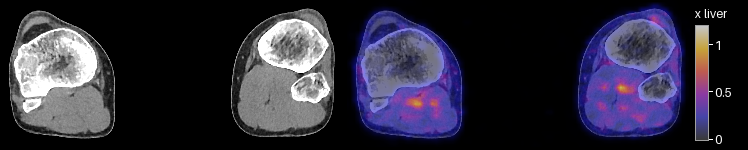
FDG PET/CT, axial view; CT on the left, PET fused with CT on the right.
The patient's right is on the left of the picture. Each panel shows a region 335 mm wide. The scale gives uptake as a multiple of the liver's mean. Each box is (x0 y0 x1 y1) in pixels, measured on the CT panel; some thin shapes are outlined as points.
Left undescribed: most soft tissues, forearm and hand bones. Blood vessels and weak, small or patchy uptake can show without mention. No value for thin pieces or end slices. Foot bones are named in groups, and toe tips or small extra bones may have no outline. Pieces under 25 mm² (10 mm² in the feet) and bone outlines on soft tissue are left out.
At or near the knees.
| Structure | Location | Uptake |
|---|---|---|
| left fibula | (291 74 329 102) | mean uptake 0.1 times the liver's |
| right fibula | (21 95 42 111) | - |
| left tibia | (258 20 327 71) | mean uptake 0.1 times the liver's |
| right tibia | (13 28 95 96) | mean uptake 0.1 times the liver's |